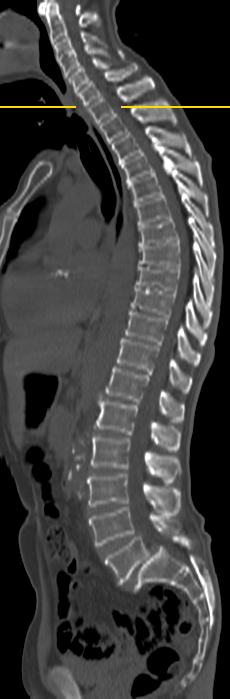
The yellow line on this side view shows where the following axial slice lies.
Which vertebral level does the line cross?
The line crosses the C7 vertebral body.
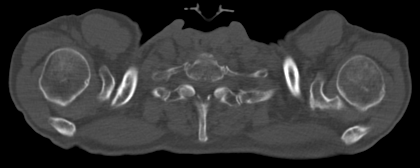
Axial CT, bone window.
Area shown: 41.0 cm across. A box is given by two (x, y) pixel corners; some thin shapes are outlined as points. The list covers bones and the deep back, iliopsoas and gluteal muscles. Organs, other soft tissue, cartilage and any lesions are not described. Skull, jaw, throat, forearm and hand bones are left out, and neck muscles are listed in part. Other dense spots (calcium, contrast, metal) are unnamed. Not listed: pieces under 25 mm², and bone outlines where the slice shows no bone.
[{"structure": "C7 vertebra", "location": "(186, 60)-(224, 81) and (183, 85)-(194, 95) and (214, 93)-(221, 96)"}, {"structure": "part of T1", "location": "(214, 87)-(239, 107) and (197, 103)-(207, 141) and (165, 85)-(185, 101)"}, {"structure": "left clavicle", "location": "(283, 55)-(300, 97)"}, {"structure": "right clavicle", "location": "(109, 66)-(137, 108)"}, {"structure": "left humerus", "location": "(336, 55)-(385, 111)"}, {"structure": "right humerus", "location": "(39, 47)-(90, 106)"}, {"structure": "left scapula", "location": "(307, 77)-(350, 110) and (342, 125)-(370, 144)"}, {"structure": "right scapula", "location": "(78, 69)-(114, 106) and (49, 117)-(75, 136)"}, {"structure": "left deep back muscles", "location": "(209, 105)-(241, 132)"}, {"structure": "right deep back muscles", "location": "(166, 102)-(194, 130)"}, {"structure": "right rib", "location": "(153, 63)-(187, 81) and (152, 88)-(163, 96)"}, {"structure": "left rib", "location": "(223, 66)-(268, 77) and (239, 90)-(273, 102)"}]